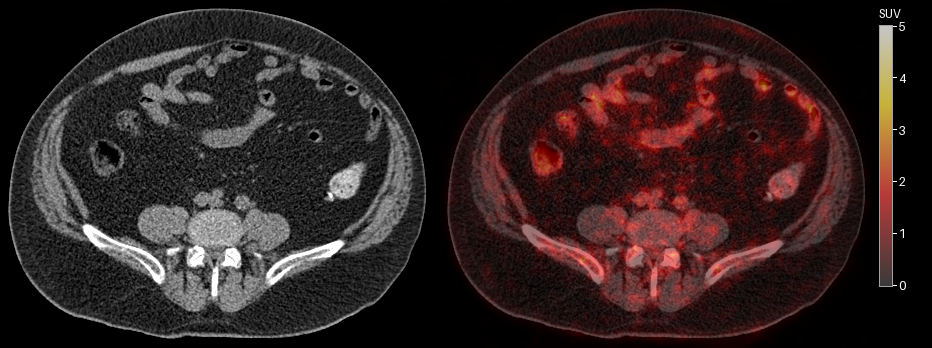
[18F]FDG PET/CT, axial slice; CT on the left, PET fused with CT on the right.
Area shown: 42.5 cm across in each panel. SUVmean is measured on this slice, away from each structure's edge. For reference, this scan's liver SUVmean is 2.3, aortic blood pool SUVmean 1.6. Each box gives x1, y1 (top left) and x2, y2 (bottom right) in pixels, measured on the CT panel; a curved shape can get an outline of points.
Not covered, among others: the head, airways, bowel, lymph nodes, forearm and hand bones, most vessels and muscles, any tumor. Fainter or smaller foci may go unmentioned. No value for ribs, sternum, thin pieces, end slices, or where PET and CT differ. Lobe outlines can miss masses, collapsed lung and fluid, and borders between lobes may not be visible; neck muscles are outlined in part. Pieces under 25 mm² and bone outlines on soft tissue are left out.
Level of the iliac crests.
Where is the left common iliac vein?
At x1=211 y1=199 x2=224 y2=207.
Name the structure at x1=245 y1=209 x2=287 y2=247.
Left psoas, SUVmean about 1.0.
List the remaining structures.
Vertebrae (parts of two levels): x1=186 y1=245 x2=204 y2=265 and x1=168 y1=246 x2=181 y2=255 and x1=226 y1=246 x2=241 y2=267 and x1=254 y1=253 x2=261 y2=258 and x1=192 y1=256 x2=202 y2=265 and x1=225 y1=256 x2=234 y2=265 and x1=212 y1=268 x2=217 y2=295
Left ilium: outline 340,239 344,244 331,255 305,259 286,270 273,284 266,282 266,273 278,260; SUVmean about 1.3
Right gluteus medius: x1=103 y1=249 x2=145 y2=273
Left gluteus medius: x1=291 y1=266 x2=313 y2=275
Left common iliac artery: x1=234 y1=196 x2=250 y2=210
Right iliacus: x1=125 y1=239 x2=139 y2=245
Right common iliac vein: x1=194 y1=193 x2=211 y2=205
Right psoas: x1=140 y1=206 x2=187 y2=241; SUVmean about 0.7
Right ilium: outline 83,223 117,242 147,251 164,270 162,282 158,284 148,268 133,256 116,248 95,245 83,232; SUVmean about 1.3
Right common iliac artery: x1=212 y1=188 x2=222 y2=198
Left deep back muscles: x1=222 y1=271 x2=262 y2=309; SUVmean about 0.7
Right deep back muscles: x1=168 y1=265 x2=207 y2=307; SUVmean about 0.7